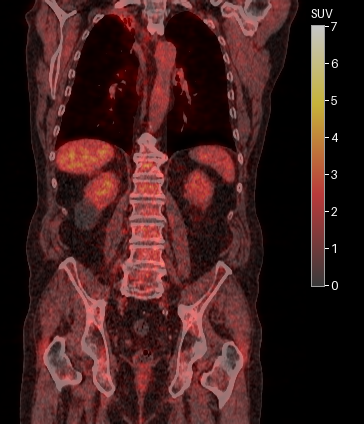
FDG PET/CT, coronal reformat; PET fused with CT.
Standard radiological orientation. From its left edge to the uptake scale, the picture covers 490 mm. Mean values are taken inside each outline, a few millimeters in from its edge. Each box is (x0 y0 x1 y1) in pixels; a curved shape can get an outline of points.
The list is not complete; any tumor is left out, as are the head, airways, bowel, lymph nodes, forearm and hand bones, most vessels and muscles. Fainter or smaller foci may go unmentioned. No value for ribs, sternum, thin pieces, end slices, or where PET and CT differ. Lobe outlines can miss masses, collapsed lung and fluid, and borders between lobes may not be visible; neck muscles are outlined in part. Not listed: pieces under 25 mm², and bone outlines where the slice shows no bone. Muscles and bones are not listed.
The plane lies in the back part of the trunk.
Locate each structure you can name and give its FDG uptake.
[{"structure": "left kidney", "location": "(185 169 213 203)", "uptake": "SUVmean about 2.2"}, {"structure": "right kidney", "location": "(75 171 117 226)", "uptake": "SUVmean about 1.7"}, {"structure": "liver", "location": "(56 141 113 172)", "uptake": "SUVmean about 2.7"}, {"structure": "left lower lobe", "location": "(167 64 235 155)", "uptake": "SUVmean about 0.4"}, {"structure": "right lower lobe", "location": "(55 54 137 153)", "uptake": "SUVmean about 0.5"}, {"structure": "left upper lobe", "location": "(165 11 223 68)", "uptake": "SUVmean about 0.4"}, {"structure": "right upper lobe", "location": "(77 15 134 70)", "uptake": "SUVmean about 0.5"}, {"structure": "spleen", "location": "(189 144 234 181)", "uptake": "SUVmean about 1.9"}, {"structure": "aorta", "location": "(148 41 176 130)", "uptake": "SUVmean about 1.8"}]